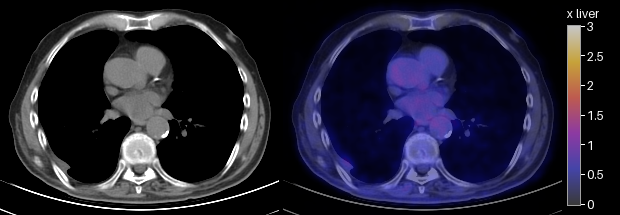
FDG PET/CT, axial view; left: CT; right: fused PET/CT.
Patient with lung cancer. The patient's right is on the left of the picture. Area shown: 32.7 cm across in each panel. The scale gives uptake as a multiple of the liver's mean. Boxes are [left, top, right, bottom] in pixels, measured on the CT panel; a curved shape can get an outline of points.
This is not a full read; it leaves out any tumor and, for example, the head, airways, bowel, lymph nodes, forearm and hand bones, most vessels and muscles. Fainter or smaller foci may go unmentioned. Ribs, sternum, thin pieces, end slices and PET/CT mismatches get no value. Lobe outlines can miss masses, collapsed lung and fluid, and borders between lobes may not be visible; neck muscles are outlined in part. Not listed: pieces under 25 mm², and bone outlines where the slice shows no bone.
Chest.
Left lower lobe, [158, 105, 242, 181], mean uptake 0.3 times the liver's. Right lower lobe [38, 83, 130, 182]: mean uptake 0.2 times the liver's. The right middle lobe is at [79, 60, 105, 98]. Left upper lobe, [128, 26, 242, 110], mean uptake 0.1 times the liver's. Right upper lobe [40, 31, 116, 92]: mean uptake 0.1 times the liver's. Left atrium [117, 89, 160, 118]: mean uptake 0.7 times the liver's. Aorta [106, 58, 144, 86] and [146, 115, 168, 137]: mean uptake 0.8 times the liver's. The main pulmonary artery is at [136, 47, 164, 74]. The left deep back muscles are at [144, 181, 176, 193], mean uptake 0.4 times the liver's. Right deep back muscles [110, 182, 134, 194]: mean uptake 0.7 times the liver's. Sternum: [124, 17, 152, 29]. Vertebrae (parts of three levels): outline 135,134 142,134 148,137 153,145 153,152 150,145 142,139 133,139 126,146 125,153 124,143 130,136 and [124, 154, 152, 163] and [126, 169, 132, 175] and [145, 169, 152, 174] and [123, 174, 155, 183] and [136, 186, 140, 192]. Right ribs: [46, 41, 64, 64] and [31, 89, 36, 102] and [30, 112, 37, 127] and [39, 131, 45, 148] and [98, 162, 124, 188] and [53, 165, 72, 188]. The left ribs are at [204, 28, 224, 48] and [238, 68, 246, 82] and [243, 95, 249, 107] and [241, 115, 247, 130] and [223, 144, 238, 173] and outline 156,161 163,171 171,178 188,184 189,186 177,186 164,179 154,167.